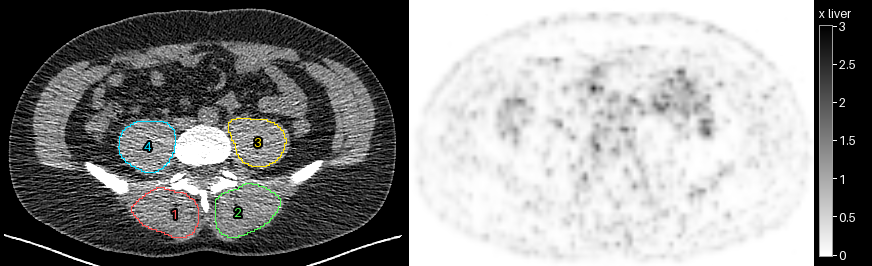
18F-FDG PET/CT, transverse slice; left: CT; right: PET, darker meaning more uptake.
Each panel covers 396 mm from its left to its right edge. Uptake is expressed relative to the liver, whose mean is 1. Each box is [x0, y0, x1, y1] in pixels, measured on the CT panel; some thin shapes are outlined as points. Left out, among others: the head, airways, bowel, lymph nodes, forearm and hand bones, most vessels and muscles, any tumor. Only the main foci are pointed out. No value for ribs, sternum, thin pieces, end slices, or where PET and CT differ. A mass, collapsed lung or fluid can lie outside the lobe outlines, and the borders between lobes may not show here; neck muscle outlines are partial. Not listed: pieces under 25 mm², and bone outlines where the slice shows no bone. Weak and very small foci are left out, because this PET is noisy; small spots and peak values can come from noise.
Level of the iliac crests.
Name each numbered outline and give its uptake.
1: right paraspinal muscles, about 0.2 x liver
2: left paraspinal muscles, about 0.2 x liver
3: left psoas muscle, about 0.2 x liver
4: right psoas muscle, about 0.2 x liver
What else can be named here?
Aorta: [203, 109, 211, 114]
Left iliac bone: [292, 161, 320, 182]
Right iliac bone: [87, 164, 126, 192]; about 0.2 x liver
Vertebrae (parts of two levels): [175, 126, 229, 165] and [224, 172, 235, 178] and [171, 175, 181, 182] and [210, 176, 235, 192] and outline 184,178 191,186 206,190 206,211 202,206 200,195 193,194 184,188 173,188 171,185; about 0.6 x liver